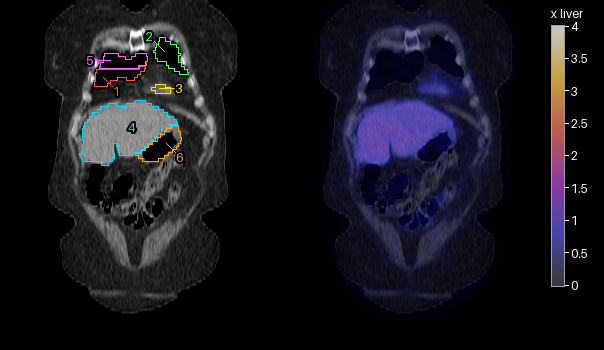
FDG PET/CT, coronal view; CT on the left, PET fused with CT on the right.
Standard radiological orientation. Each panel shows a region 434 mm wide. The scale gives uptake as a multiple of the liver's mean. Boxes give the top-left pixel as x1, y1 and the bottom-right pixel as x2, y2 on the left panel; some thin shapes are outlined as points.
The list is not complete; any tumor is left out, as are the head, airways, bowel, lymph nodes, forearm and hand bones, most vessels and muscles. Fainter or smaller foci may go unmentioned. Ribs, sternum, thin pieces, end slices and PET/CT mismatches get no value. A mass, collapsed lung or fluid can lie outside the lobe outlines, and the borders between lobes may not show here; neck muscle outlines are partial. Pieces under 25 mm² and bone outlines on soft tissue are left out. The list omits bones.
The plane lies in the front part of the trunk.
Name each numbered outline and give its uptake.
1: right middle lobe, mean uptake 0.2 times the liver's
2: left upper lobe
3: right ventricle
4: liver, mean uptake on this slice 1.0 times the whole liver's mean
5: right upper lobe
6: stomach, mean uptake 0.4 times the liver's